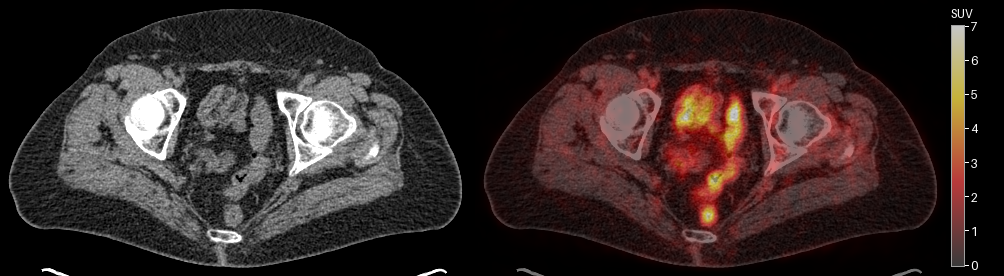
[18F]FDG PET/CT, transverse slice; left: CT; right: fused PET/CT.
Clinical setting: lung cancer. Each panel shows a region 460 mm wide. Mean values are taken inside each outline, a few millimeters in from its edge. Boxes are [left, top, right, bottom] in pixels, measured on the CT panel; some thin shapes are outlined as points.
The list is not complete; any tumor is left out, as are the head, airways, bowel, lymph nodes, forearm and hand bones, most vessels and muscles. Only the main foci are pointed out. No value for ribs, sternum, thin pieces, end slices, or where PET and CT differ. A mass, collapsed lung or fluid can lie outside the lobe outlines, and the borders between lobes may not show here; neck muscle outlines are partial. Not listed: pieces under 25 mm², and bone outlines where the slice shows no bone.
Pelvic level.
Structures:
Left femoral artery: [304, 74, 316, 83]
Right external iliac or femoral artery: [163, 69, 172, 77]
Left femoral vein: [297, 80, 306, 90]
Right external iliac or femoral vein: [172, 77, 182, 87]
Left gluteus maximus: outline 386,161 393,161 399,174 399,182 388,193 318,214 276,236 258,236 257,226 261,218 287,198 312,186 359,174; SUVmean 0.6
Right gluteus maximus: outline 70,151 79,152 90,160 114,164 157,184 194,218 196,236 180,233 131,200 70,182 63,173 64,160; SUVmean 0.6
Right gluteus medius: [66, 100, 111, 159]; SUVmean 0.9
Right gluteus minimus: [104, 109, 135, 150]; SUVmean 1.0
Left iliopsoas: [310, 77, 353, 107]; SUVmean 0.9
Right iliopsoas: [121, 64, 166, 88]; SUVmean 0.9
Left hip bone around the acetabulum: outline 277,91 311,98 311,105 297,115 297,133 328,146 331,151 296,174 290,174 295,162 295,144 289,120 278,105; SUVmean 1.3
Right ilium and acetabulum: [129, 89, 186, 159]; SUVmean 0.8
Coccyx or lowest sacrum: [209, 229, 240, 242]
Left femur: [300, 100, 357, 148] and [362, 142, 378, 161]; SUVmean 0.5
Right femur: [128, 94, 165, 129]; SUVmean 0.5
There is also increased uptake at [228, 208, 238, 221] (peak SUV 6.7 in this picture), outside the named organs. Uptake is also increased at [202, 96, 234, 125], [248, 102, 265, 148] and [234, 173, 249, 189] (brightest of these: peak above SUV 7, the top of the scale).